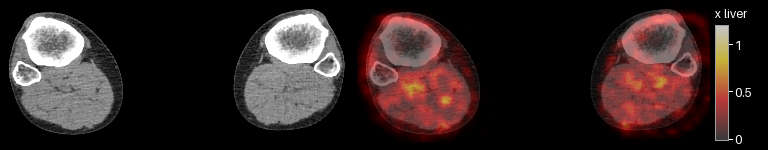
PET/CT with FDG, axial slice; left: CT; right: fused PET/CT.
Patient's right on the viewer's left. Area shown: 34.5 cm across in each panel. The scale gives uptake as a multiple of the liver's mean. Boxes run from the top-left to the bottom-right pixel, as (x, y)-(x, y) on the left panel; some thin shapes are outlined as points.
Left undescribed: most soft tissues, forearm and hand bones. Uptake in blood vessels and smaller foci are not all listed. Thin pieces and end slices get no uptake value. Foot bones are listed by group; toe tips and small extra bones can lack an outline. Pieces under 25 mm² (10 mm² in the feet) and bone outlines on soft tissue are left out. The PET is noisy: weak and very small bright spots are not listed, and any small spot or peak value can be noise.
Lower legs.
Left fibula, (314, 53)-(338, 76), mean uptake 0.1 times the liver's. The right fibula is at (13, 62)-(40, 85), mean uptake 0.1 times the liver's. The left tibia is at (265, 14)-(327, 64), mean uptake 0.1 times the liver's. Right tibia (22, 17)-(83, 67): mean uptake 0.1 times the liver's.